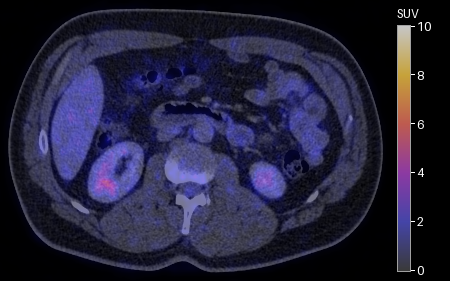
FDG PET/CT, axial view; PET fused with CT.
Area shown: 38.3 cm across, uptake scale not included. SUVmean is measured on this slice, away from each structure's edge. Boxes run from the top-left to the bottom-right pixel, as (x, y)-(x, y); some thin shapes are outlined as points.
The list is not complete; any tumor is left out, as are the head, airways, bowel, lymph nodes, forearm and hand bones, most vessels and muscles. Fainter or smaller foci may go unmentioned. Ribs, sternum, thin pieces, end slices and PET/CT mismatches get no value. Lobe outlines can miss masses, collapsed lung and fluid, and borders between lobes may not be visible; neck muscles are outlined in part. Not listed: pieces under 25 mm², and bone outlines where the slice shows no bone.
Abdominal level.
Left kidney, (249, 161)-(285, 197), SUVmean 2.2. Right kidney (89, 141)-(143, 202): SUVmean 2.3. Liver (52, 66)-(103, 179): SUVmean 1.8. Aorta (193, 123)-(212, 142): SUVmean 1.2. The inferior vena cava is at (156, 126)-(180, 140). Left deep back muscles (193, 201)-(269, 251): SUVmean 0.6. The right deep back muscles are at (106, 203)-(180, 248), SUVmean 0.6. The left psoas is at (216, 155)-(237, 190), SUVmean 1.0. The right psoas is at (144, 155)-(163, 191), SUVmean 0.8. Vertebra at (166, 163)-(206, 182) and outline (176, 195) (189, 200) (203, 195) (206, 200) (205, 204) (198, 204) (192, 209) (186, 233) (183, 233) (184, 208) (176, 204). Right ribs: (39, 129)-(46, 151) and (72, 201)-(88, 211). Left rib at (310, 191)-(317, 200).
Increased uptake in or close to the right kidney lies at (101, 180)-(111, 187); peak SUV 4.8 in this picture.